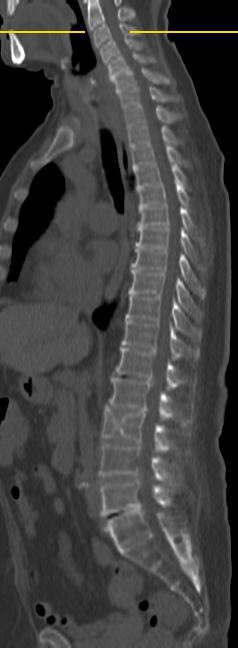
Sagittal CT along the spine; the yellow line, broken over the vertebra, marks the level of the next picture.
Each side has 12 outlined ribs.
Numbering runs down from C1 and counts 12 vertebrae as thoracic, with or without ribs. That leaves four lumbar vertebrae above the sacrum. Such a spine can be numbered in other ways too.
The line runs through the body of C3.
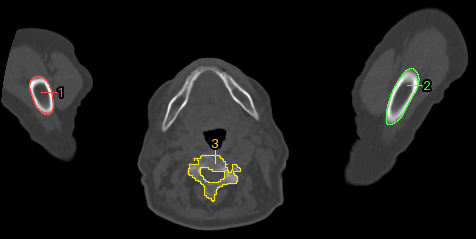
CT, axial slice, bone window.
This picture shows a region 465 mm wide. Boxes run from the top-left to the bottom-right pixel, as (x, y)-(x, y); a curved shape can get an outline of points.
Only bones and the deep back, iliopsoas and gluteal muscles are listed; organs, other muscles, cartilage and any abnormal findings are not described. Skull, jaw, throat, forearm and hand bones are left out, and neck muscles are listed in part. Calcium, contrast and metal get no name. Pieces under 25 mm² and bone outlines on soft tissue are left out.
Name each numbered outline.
1: right humerus
2: left humerus
3: C3 vertebra